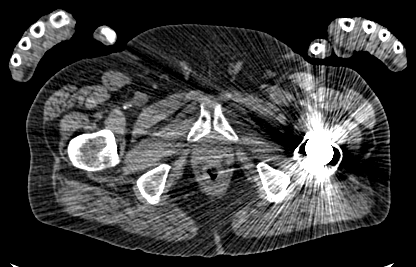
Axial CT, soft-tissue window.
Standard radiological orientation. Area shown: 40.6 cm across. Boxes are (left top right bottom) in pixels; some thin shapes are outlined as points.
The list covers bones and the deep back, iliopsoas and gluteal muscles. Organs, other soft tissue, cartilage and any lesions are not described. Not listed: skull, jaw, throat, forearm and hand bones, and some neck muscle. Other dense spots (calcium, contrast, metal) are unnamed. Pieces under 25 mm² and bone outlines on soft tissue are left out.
The slice passes through the pelvis.
| Structure | Location |
|---|---|
| left hip bone | (257 162 290 203) |
| left pubic body | (214 105 237 141) |
| right ischium | (137 163 169 203) |
| right pubic body | (187 107 209 141) |
| left femur | (294 128 337 176) |
| right femur | (67 129 118 171) |
| left gluteus maximus | (235 199 362 236) |
| right gluteus maximus | (58 179 194 239) |
| right iliopsoas | (106 110 123 130) |